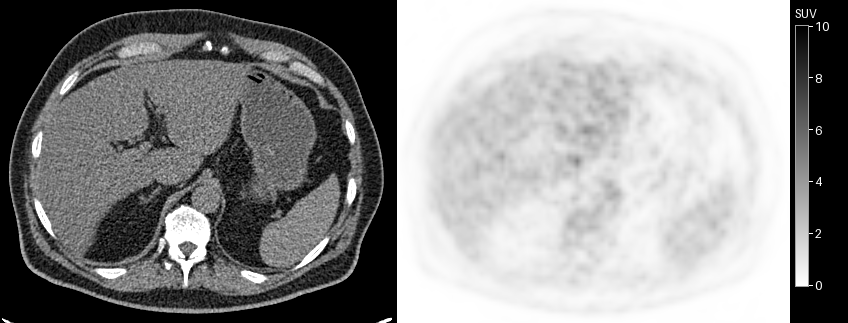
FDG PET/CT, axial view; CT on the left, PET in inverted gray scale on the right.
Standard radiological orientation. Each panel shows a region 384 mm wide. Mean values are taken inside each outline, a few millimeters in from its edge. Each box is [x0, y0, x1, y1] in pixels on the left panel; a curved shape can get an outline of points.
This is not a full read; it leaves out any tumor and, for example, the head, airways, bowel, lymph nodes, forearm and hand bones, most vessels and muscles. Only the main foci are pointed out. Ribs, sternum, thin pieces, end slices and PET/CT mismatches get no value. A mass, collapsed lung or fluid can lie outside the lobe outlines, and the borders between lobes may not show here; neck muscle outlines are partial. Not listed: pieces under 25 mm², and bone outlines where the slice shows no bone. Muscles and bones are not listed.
Abdomen.
On this slice:
- Right adrenal gland: [141, 186, 160, 203]
- Liver: [38, 59, 249, 251]; SUVmean 2.0
- Spleen: [259, 173, 340, 266]; SUVmean 1.6
- Stomach: [238, 69, 315, 197]; SUVmean 0.8
- Aorta: [192, 182, 220, 212]; SUVmean 2.0
- Inferior vena cava: [153, 166, 181, 185]; SUVmean 2.0
- Portal and splenic vein: [121, 141, 152, 160]